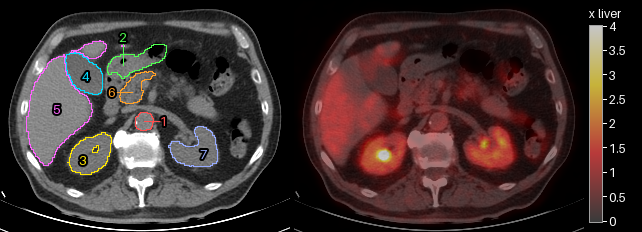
[18F]FDG PET/CT, axial view; CT on the left, PET fused with CT on the right.
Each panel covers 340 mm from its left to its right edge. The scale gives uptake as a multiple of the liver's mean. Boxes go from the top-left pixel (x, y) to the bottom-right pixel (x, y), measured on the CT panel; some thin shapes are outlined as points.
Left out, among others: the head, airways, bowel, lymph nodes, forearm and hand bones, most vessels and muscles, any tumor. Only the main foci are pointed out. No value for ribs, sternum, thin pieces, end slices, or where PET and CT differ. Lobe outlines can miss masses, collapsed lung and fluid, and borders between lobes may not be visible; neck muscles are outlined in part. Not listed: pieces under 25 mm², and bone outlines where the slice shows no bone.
Abdominal level.
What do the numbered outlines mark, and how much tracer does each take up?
1: aorta, about 0.8 x liver
2: stomach with its contents, about 0.2 x liver
3: right kidney, about 2.0 x liver
4: gallbladder, about 0.5 x liver
5: liver, mean uptake on this slice 1.0 times the whole liver's mean
6: pancreas, about 0.6 x liver
7: left kidney, about 1.7 x liver
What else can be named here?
IVC: (121, 105) to (133, 112)
Portal or splenic vein: (143, 81) to (147, 87)
Left paraspinal muscles: (147, 183) to (201, 207); about 0.3 x liver
Right paraspinal muscles: (87, 187) to (136, 208); about 0.4 x liver
Vertebrae (parts of two levels): (121, 133) to (158, 147) and (125, 158) to (153, 168) and (130, 178) to (151, 206)
Right ribs: (34, 63) to (41, 73) and (21, 100) to (27, 113) and (27, 151) to (38, 168) and (67, 189) to (82, 196)
Left ribs: (252, 70) to (260, 82) and (262, 101) to (267, 113) and (250, 146) to (262, 163) and (205, 183) to (221, 189)
On PET there is increased uptake at (187, 140) to (194, 148) and (204, 138) to (211, 146), in or next to the left kidney (brightest of these: up to 3.0 x liver). On PET there is increased uptake at (79, 148) to (98, 162), in or next to the right kidney (peak above the display maximum of 4 x liver).